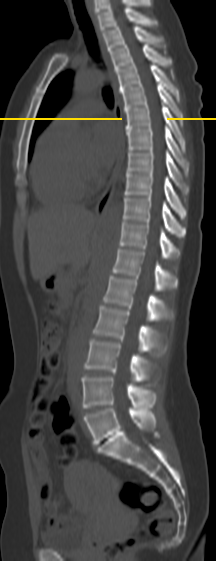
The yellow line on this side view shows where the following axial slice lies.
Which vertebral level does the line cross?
The line crosses the T6 vertebral body.
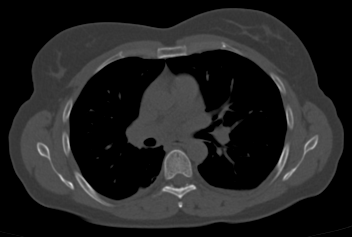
Axial CT, bone window.
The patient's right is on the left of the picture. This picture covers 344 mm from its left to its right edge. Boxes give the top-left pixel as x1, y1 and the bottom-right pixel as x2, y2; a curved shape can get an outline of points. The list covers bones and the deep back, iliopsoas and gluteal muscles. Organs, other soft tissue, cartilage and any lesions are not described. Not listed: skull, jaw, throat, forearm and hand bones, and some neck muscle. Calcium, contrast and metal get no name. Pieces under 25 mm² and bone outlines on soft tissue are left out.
[{"structure": "T6 vertebra", "location": "x1=164 y1=149 x2=192 y2=179 and x1=161 y1=185 x2=195 y2=197"}, {"structure": "left 3rd rib", "location": "x1=221 y1=41 x2=241 y2=54"}, {"structure": "left 4th rib", "location": "x1=271 y1=74 x2=284 y2=93"}, {"structure": "left 5th rib", "location": "x1=285 y1=108 x2=292 y2=128"}, {"structure": "left 6th rib", "location": "x1=271 y1=145 x2=287 y2=182"}, {"structure": "right 3rd rib", "location": "x1=94 y1=52 x2=123 y2=73"}, {"structure": "right 4th rib", "location": "x1=62 y1=100 x2=72 y2=122"}, {"structure": "right 5th rib", "location": "x1=62 y1=132 x2=69 y2=156"}, {"structure": "right 6th rib", "location": "x1=76 y1=172 x2=112 y2=205"}, {"structure": "sternum", "location": "x1=157 y1=46 x2=185 y2=57"}, {"structure": "left scapula", "location": "x1=283 y1=135 x2=317 y2=179"}, {"structure": "right scapula", "location": "x1=37 y1=142 x2=73 y2=188"}, {"structure": "left deep back muscles", "location": "x1=185 y1=192 x2=215 y2=210"}, {"structure": "right deep back muscles", "location": "x1=144 y1=194 x2=177 y2=213"}]